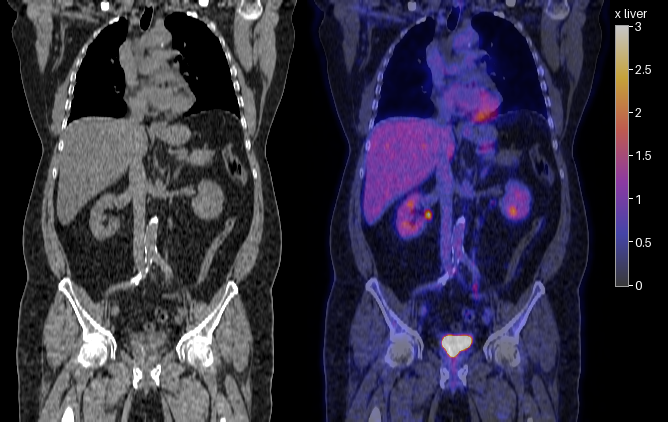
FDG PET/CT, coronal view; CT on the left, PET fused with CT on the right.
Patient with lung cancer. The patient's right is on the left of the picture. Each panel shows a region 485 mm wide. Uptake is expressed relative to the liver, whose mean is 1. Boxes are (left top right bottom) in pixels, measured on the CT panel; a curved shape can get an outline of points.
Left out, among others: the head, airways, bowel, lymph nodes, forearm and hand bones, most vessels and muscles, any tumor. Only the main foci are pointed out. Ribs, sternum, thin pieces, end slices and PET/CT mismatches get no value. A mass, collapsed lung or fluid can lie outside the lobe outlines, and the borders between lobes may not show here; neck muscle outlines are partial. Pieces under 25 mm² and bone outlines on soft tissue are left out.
The plane lies in the middle of the trunk.
[{"structure": "left adrenal", "location": "(173 166 181 177)"}, {"structure": "bladder", "location": "(130 331 165 349)", "uptake": "peak above the display maximum of 3 x liver"}, {"structure": "left kidney", "location": "(192 181 223 218)", "uptake": "about 1.0 x liver"}, {"structure": "right kidney", "location": "(89 194 119 240)", "uptake": "about 1.2 x liver"}, {"structure": "liver", "location": "(56 116 148 224)", "uptake": "mean uptake on this slice 1.1 times the whole liver's mean"}, {"structure": "lower lobe of the left lung", "location": "(185 88 238 115)", "uptake": "about 0.2 x liver"}, {"structure": "lower lobe of the right lung", "location": "(67 100 126 121)", "uptake": "about 0.3 x liver"}, {"structure": "middle lobe of the right lung", "location": "(72 75 123 105)", "uptake": "about 0.2 x liver"}, {"structure": "upper lobe of the left lung", "location": "(164 13 232 96)", "uptake": "about 0.2 x liver"}, {"structure": "upper lobe of the right lung", "location": "(76 19 126 83)", "uptake": "about 0.2 x liver"}, {"structure": "pancreas", "location": "(184 150 214 165)", "uptake": "about 0.2 x liver"}, {"structure": "stomach with its contents", "location": "(156 122 191 146)", "uptake": "about 0.5 x liver"}, {"structure": "heart muscle", "location": "(165 84 191 118)", "uptake": "about 1.0 x liver"}, {"structure": "left atrium", "location": "(140 78 172 108)", "uptake": "about 0.8 x liver"}, {"structure": "right atrium", "location": "(128 94 146 112)", "uptake": "about 0.7 x liver"}, {"structure": "left ventricle", "location": "(166 91 181 112)"}, {"structure": "aorta", "location": "(143 28 171 46) and (144 216 158 255)", "uptake": "about 0.7 x liver"}, {"structure": "left iliac artery", "location": "(153 253 171 277) and (179 309 183 315)", "uptake": "about 0.6 x liver"}, {"structure": "right iliac artery", "location": "outline 146,256 152,256 148,271 145,277 142,277 135,284 135,287 114,290 113,293 103,296 108,288 113,287 113,284 124,284 125,281 135,278 143,268"}, {"structure": "left external iliac vein", "location": "(175 316 182 324)"}, {"structure": "right iliac vein", "location": "(112 306 118 315)"}, {"structure": "right common iliac vein", "location": "(136 263 140 268)"}, {"structure": "IVC", "location": "(129 150 146 262) and (127 109 143 133)", "uptake": "about 0.7 x liver"}, {"structure": "portal or splenic vein", "location": "(176 150 186 158)"}, {"structure": "pulmonary artery", "location": "(138 50 168 74)", "uptake": "about 0.6 x liver"}, {"structure": "left gluteus medius", "location": "(231 297 249 352)", "uptake": "about 0.2 x liver"}, {"structure": "right gluteus medius", "location": "(43 297 63 355)", "uptake": "about 0.3 x liver"}, {"structure": "left gluteus minimus", "location": "(216 306 232 355)", "uptake": "about 0.2 x liver"}, {"structure": "right gluteus minimus", "location": "(64 297 77 343)", "uptake": "about 0.3 x liver"}, {"structure": "left iliopsoas muscle", "location": "outline 221,284 225,284 225,290 219,305 213,308 212,312 206,318 203,318 197,327 192,327 191,330 188,330 187,309 184,305 184,297 187,291 191,306 194,303 208,303 217,293 and (208 375 216 393)", "uptake": "about 0.2 x liver"}, {"structure": "right iliopsoas muscle", "location": "(75 288 107 327) and (78 375 85 390)", "uptake": "about 0.3 x liver"}, {"structure": "left iliac bone and acetabulum", "location": "outline 228,281 233,281 237,288 237,293 230,297 222,309 219,321 211,331 211,343 195,343 189,352 184,353 183,358 179,358 176,352 179,341 188,331 193,331 194,328 197,328 220,305 225,296", "uptake": "about 0.4 x liver"}, {"structure": "left pubis", "location": "(151 366 160 383)"}, {"structure": "right iliac bone and acetabulum", "location": "outline 63,278 69,278 71,290 87,315 100,328 110,331 111,337 115,341 116,355 114,358 111,358 110,349 105,349 104,346 97,346 96,343 86,343 83,340 83,328 81,322 78,321 75,309 66,294 59,290 60,281", "uptake": "about 0.5 x liver"}, {"structure": "right pubis", "location": "(132 366 141 387)"}, {"structure": "left clavicle", "location": "(200 0 207 5)"}, {"structure": "right clavicle", "location": "(101 3 108 8)"}, {"structure": "left femur", "location": "(187 344 212 368) and (220 416 224 421)", "uptake": "about 0.1 x liver"}, {"structure": "right femur", "location": "(78 341 106 368) and (62 406 73 421)", "uptake": "about 0.2 x liver"}, {"structure": "left humerus", "location": "(239 0 261 18)", "uptake": "about 0.2 x liver"}, {"structure": "right ribs", "location": "(109 19 118 24) and (94 28 99 37) and (82 47 86 52) and (77 59 80 65) and (70 72 75 80) and (69 88 72 93) and (65 100 69 108) and (62 119 66 127) and (59 141 62 149) and (53 169 55 177)"}, {"structure": "left ribs", "location": "(187 13 196 18) and (208 25 214 30) and (220 38 224 46) and (225 53 230 58) and (231 66 235 74) and (234 81 238 90) and (238 97 243 105) and (242 119 246 127) and (246 141 249 149) and (253 169 256 177)"}]
Increased uptake in or close to the left kidney lies at (205 209 206 212); up to 2.1 x liver. On PET there is increased uptake at (119 209 123 218), in or next to the right kidney (peak above the display maximum of 3 x liver).